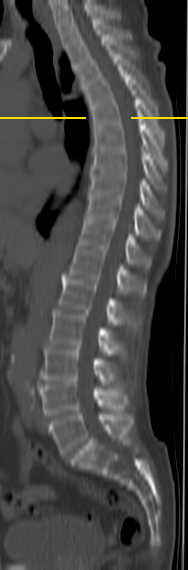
Sagittal CT along the spine; the yellow line, broken over the vertebra, marks the level of the next picture.
Level: T6.
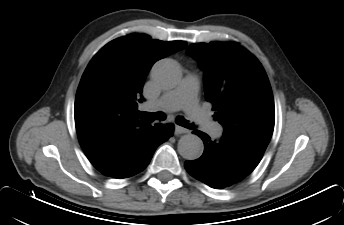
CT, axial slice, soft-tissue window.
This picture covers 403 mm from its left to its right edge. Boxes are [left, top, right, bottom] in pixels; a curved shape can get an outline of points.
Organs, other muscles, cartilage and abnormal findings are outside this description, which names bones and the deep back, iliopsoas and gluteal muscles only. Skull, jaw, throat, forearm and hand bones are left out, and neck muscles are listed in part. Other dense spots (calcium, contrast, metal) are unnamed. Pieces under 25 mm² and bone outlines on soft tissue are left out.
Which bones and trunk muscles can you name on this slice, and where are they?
T6 vertebra at [151, 145, 179, 174] and [148, 180, 181, 198]. Part of T7: [167, 180, 177, 184] and [151, 178, 160, 183]. Left 4th rib: [273, 102, 281, 141]. Left 5th rib: [251, 157, 268, 181]. Left 6th rib at [202, 185, 229, 199]. The right 4th rib is at [67, 102, 74, 135]. The right 5th rib is at [76, 151, 92, 174]. Right 6th rib at [107, 179, 126, 188]. Right 7th rib: [141, 168, 151, 180]. Sternum: [167, 28, 198, 41]. Left scapula at outline 302,135 307,137 305,146 295,154 288,167 263,188 263,184 274,177 291,159 294,153 295,142. Right scapula at outline 49,145 53,145 57,149 60,163 68,173 97,189 100,194 95,196 87,184 68,175 61,168 56,158 47,156 43,152 43,148. Left deep back muscles at [169, 190, 200, 204]. Right deep back muscles at [131, 187, 159, 204].